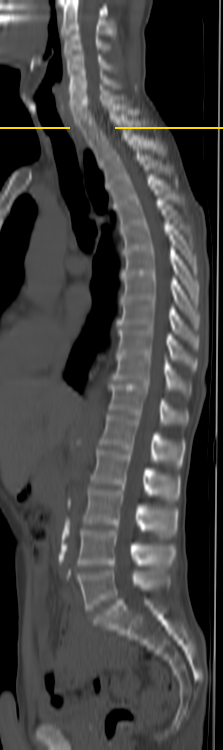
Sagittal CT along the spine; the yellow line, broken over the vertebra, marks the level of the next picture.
The slice is at T1.
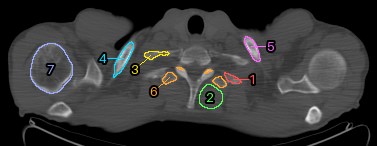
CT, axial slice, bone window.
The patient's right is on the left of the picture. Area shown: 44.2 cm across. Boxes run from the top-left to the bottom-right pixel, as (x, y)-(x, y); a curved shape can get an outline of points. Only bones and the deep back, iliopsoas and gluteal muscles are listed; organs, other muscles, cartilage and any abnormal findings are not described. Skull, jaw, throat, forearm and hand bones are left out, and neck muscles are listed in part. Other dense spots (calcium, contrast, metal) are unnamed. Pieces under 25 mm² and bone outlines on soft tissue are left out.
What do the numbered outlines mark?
1: left rib 2
2: left paraspinal muscles
3: right rib 1
4: right clavicle
5: left clavicle
6: T2
7: right humerus
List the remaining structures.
T1: (180, 47)-(210, 65) and outline (176, 68) (185, 71) (193, 81) (196, 81) (202, 74) (212, 71) (212, 74) (199, 85) (192, 108) (187, 106) (190, 98) (190, 86)
Left rib 1: (232, 56)-(247, 64)
Right rib 2: (143, 67)-(167, 77)
Left humerus: (306, 48)-(346, 90)
Left scapula: (278, 73)-(320, 93) and (305, 105)-(323, 123)
Right scapula: (68, 61)-(102, 88) and (47, 100)-(71, 117)
Right paraspinal muscles: (164, 81)-(187, 105)